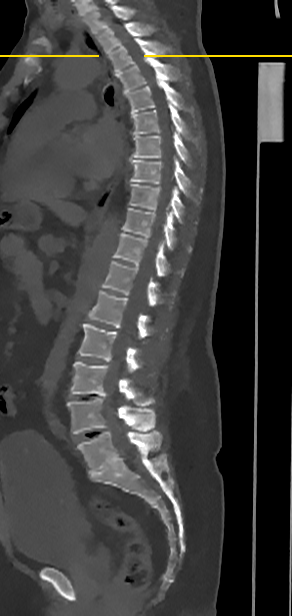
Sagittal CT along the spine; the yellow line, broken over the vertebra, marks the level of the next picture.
The line crosses the T3 vertebral body.
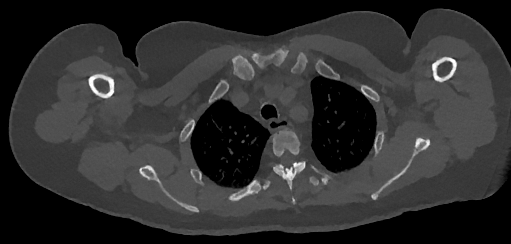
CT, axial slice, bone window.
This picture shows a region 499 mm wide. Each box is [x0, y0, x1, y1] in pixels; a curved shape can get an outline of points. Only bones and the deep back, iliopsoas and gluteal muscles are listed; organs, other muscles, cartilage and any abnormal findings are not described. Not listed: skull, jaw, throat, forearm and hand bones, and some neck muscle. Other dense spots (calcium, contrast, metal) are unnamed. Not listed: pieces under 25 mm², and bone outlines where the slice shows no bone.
T3 at [274, 132, 300, 157] and [294, 167, 305, 174] and [275, 170, 282, 176]. Part of T4 at [307, 175, 319, 186] and [263, 180, 273, 191] and [294, 163, 303, 169] and [275, 166, 283, 171]. Left rib 1: [313, 58, 339, 80]. Left rib 2 at [360, 85, 379, 101]. Left rib 3 at [374, 132, 383, 155]. Left rib 4: [310, 166, 339, 183]. Right rib 1 at [208, 78, 229, 103]. Right rib 2 at [180, 119, 193, 141]. The right rib 3 is at [191, 169, 204, 185]. Right rib 4: outline 257,178 260,178 260,189 258,191 235,201 226,199 228,196 247,187. Sternum at [249, 48, 290, 67]. Left clavicle: [292, 54, 306, 71]. The right clavicle is at [234, 57, 253, 79]. Left humerus: [433, 55, 457, 80]. The right humerus is at [86, 72, 113, 97]. The left scapula is at outline 418,138 428,138 431,141 428,149 418,154 406,173 387,186 375,199 374,193 406,168 412,159. Right scapula at outline 143,166 150,166 154,170 157,179 161,181 165,191 172,198 180,203 196,207 197,211 188,211 178,205 166,196 156,182 140,176 139,169. Left paraspinal muscles: [294, 175, 318, 198]. Right paraspinal muscles: [263, 176, 287, 201].